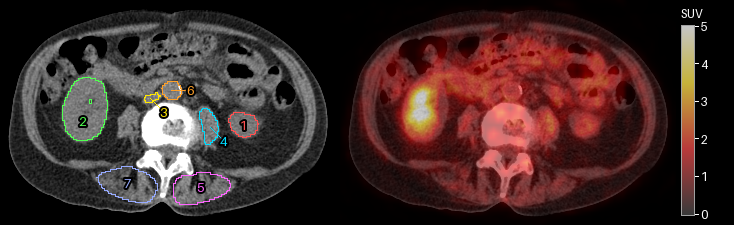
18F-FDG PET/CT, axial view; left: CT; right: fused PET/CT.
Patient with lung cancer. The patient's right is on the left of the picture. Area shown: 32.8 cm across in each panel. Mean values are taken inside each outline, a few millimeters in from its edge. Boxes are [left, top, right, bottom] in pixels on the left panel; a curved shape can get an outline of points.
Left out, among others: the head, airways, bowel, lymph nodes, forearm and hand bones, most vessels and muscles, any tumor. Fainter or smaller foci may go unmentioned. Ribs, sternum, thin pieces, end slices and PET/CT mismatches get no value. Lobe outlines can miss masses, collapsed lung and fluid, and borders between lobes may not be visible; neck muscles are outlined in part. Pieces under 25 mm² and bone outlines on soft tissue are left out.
Abdomen.
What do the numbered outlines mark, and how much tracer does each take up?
1: left kidney
2: right kidney, SUVmean 3.1
3: inferior vena cava
4: left psoas, SUVmean 2.1
5: left deep back muscles, SUVmean 0.9
6: aorta, SUVmean 1.6
7: right deep back muscles, SUVmean 0.9
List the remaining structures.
Right psoas: [118, 106, 138, 139]; SUVmean 1.4
Vertebrae (parts of two levels): [142, 104, 191, 142] and [148, 139, 161, 146] and [166, 139, 187, 149] and [136, 150, 159, 167] and [177, 153, 193, 173] and outline 153,157 159,157 165,171 177,160 181,160 185,166 184,170 168,179 164,196 160,196 162,179 159,174 150,165 146,167; SUVmean 1.5
On PET there is increased uptake at [71, 90, 90, 122], in or next to the right kidney (peak above SUV 5, the top of the scale).